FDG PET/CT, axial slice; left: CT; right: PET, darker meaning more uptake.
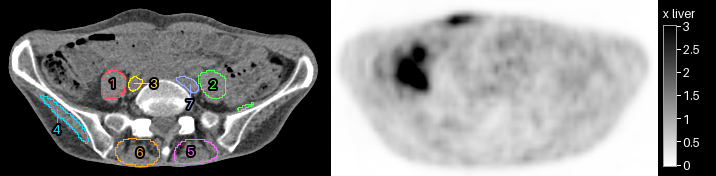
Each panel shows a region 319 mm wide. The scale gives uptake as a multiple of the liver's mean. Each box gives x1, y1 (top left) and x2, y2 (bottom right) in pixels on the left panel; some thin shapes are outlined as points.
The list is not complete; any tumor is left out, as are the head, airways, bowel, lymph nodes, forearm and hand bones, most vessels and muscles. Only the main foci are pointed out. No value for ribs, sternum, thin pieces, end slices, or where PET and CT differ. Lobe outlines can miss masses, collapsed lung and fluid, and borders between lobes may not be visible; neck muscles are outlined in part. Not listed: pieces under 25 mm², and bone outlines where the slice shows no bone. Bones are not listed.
Pelvis.
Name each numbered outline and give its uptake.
1: right psoas, mean uptake 0.5 times the liver's
2: left psoas and iliacus, mean uptake 0.6 times the liver's
3: right iliac vein
4: right gluteus medius, mean uptake 0.6 times the liver's
5: left deep back muscles, mean uptake 0.7 times the liver's
6: right deep back muscles, mean uptake 0.6 times the liver's
7: left iliac vein
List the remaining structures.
Left iliac artery: x1=192 y1=71 x2=198 y2=76
Right iliac artery: x1=131 y1=69 x2=139 y2=75
Left gluteus medius: outline 291,95 253,131 246,131 249,122 258,113
There is also increased uptake at x1=63 y1=43 x2=97 y2=91 and x1=116 y1=16 x2=138 y2=25 (highest among them: peak above 3 times the liver's mean, the top of the scale), outside the named organs.